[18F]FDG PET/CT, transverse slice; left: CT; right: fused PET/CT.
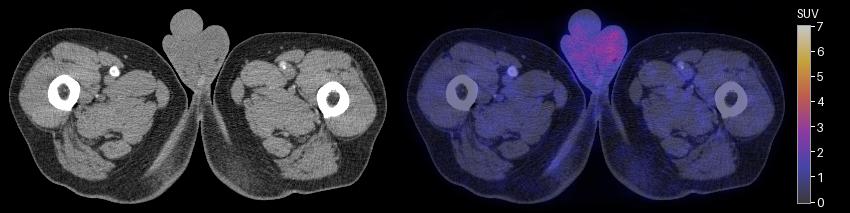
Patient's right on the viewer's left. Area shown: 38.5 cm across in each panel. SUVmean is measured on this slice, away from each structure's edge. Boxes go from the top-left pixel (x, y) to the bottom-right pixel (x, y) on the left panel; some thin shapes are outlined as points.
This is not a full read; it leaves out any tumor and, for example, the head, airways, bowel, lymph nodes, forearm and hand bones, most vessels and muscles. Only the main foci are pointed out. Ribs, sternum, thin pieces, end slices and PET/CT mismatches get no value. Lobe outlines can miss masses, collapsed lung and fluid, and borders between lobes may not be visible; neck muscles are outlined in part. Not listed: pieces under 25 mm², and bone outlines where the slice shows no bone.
Level of the upper thighs, below the pelvic bones.
| Structure | Location |
|---|---|
| left gluteus maximus | (284, 138) to (333, 176) |
| right gluteus maximus | (59, 137) to (107, 176) |
| left femur | (317, 81) to (349, 117) |
| right femur | (48, 75) to (79, 110) |